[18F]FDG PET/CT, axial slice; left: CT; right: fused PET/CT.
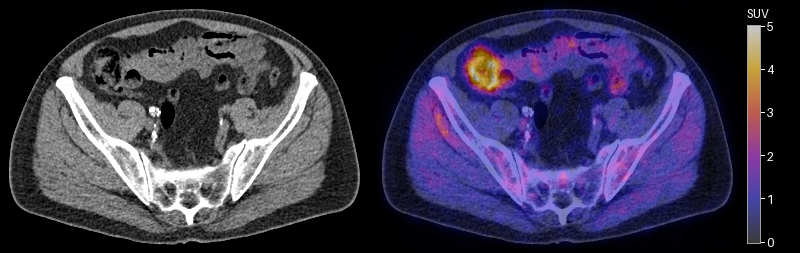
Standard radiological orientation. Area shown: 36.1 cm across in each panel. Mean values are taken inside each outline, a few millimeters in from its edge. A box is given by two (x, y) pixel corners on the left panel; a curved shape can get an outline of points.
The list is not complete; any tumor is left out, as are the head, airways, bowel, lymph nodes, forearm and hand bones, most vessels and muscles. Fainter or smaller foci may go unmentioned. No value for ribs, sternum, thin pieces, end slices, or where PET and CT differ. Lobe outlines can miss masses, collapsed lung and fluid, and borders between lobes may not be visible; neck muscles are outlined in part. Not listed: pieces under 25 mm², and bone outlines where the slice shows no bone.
Pelvic level.
Outlined structures:
- Left iliac artery: (223, 106)-(229, 111)
- Right iliac artery: (149, 107)-(157, 115)
- Left iliac vein: (220, 121)-(229, 131)
- Right iliac vein: (144, 118)-(154, 129)
- Left paraspinal muscles: (198, 210)-(217, 225); mean SUV 0.8
- Right paraspinal muscles: (161, 210)-(185, 226); mean SUV 0.7
- Left gluteus maximus: outline (312, 167) (322, 170) (322, 179) (313, 191) (246, 222) (230, 223) (230, 213) (238, 206) (267, 187) (296, 180); mean SUV 1.2
- Right gluteus maximus: outline (40, 164) (70, 180) (140, 204) (151, 216) (153, 226) (141, 228) (53, 197) (41, 185); mean SUV 1.0
- Left gluteus medius: outline (317, 96) (323, 96) (330, 109) (330, 128) (322, 151) (300, 168) (270, 182) (260, 182) (263, 170) (311, 123); mean SUV 1.3
- Right gluteus medius: outline (46, 101) (56, 110) (66, 140) (93, 163) (116, 173) (120, 180) (117, 185) (100, 185) (40, 163) (38, 124) (41, 106); mean SUV 1.3
- Left gluteus minimus: outline (309, 106) (310, 114) (305, 128) (288, 145) (278, 151) (277, 146) (281, 139) (291, 131) (301, 113)
- Right gluteus minimus: outline (55, 93) (62, 96) (83, 134) (102, 153) (103, 162) (93, 159) (70, 137) (53, 103); mean SUV 2.0
- Left iliopsoas muscle: (229, 79)-(299, 137); mean SUV 0.9
- Right iliopsoas muscle: (80, 90)-(143, 138); mean SUV 0.9
- Left iliac bone: outline (301, 72) (311, 73) (316, 78) (316, 85) (306, 96) (299, 118) (266, 156) (248, 188) (236, 200) (232, 199) (230, 187) (235, 163) (243, 151) (241, 144) (249, 139) (265, 138) (280, 125) (297, 100); mean SUV 1.5
- Right iliac bone: outline (61, 76) (71, 78) (77, 94) (104, 132) (122, 139) (136, 150) (146, 180) (146, 195) (142, 199) (124, 182) (107, 156) (81, 128) (69, 101) (57, 86); mean SUV 1.4
- Sacrum: (141, 146)-(240, 223); mean SUV 1.2
There is increased uptake outside the named organs at (97, 53)-(124, 87) (peak above the display maximum of SUV 5).